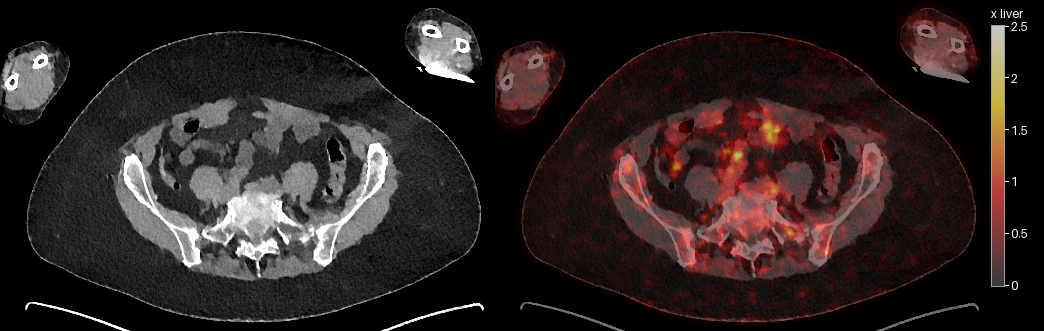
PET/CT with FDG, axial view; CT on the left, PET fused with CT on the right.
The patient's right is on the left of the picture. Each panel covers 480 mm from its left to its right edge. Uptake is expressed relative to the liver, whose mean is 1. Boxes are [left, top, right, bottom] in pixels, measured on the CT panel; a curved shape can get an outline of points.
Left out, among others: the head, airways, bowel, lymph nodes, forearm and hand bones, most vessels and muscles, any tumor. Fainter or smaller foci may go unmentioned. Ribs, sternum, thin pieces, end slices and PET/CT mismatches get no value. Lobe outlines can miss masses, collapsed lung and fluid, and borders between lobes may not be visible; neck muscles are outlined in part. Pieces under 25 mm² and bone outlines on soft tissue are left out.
Pelvic level.
[{"structure": "left iliac artery", "location": "[264, 177, 279, 184]"}, {"structure": "right iliac artery", "location": "[229, 167, 247, 184]"}, {"structure": "left iliac vein", "location": "[246, 181, 282, 196]"}, {"structure": "right iliac vein", "location": "[220, 184, 237, 203]"}, {"structure": "left deep back muscles", "location": "[264, 254, 311, 277]", "uptake": "mean uptake 0.3 times the liver's"}, {"structure": "right deep back muscles", "location": "[203, 251, 251, 278]", "uptake": "mean uptake 0.4 times the liver's"}, {"structure": "left gluteus medius", "location": "outline 391,170 394,190 384,216 356,243 337,250 341,230 378,192", "uptake": "mean uptake 0.2 times the liver's"}, {"structure": "right gluteus medius", "location": "outline 118,187 125,188 170,231 179,247 177,257 132,224 118,203", "uptake": "mean uptake 0.1 times the liver's"}, {"structure": "left psoas", "location": "[283, 164, 316, 198]", "uptake": "mean uptake 0.2 times the liver's"}, {"structure": "left iliacus", "location": "outline 363,165 365,181 356,200 333,220 321,221 321,213 336,211 343,206 360,178"}, {"structure": "right psoas", "location": "[192, 168, 222, 203]", "uptake": "mean uptake 0.2 times the liver's"}, {"structure": "right iliacus", "location": "[158, 204, 191, 224]"}, {"structure": "left ilium", "location": "outline 371,140 378,141 386,155 383,182 338,229 332,260 321,266 313,260 318,245 316,233 319,227 347,215 364,192 367,149", "uptake": "mean uptake 0.5 times the liver's"}, {"structure": "right ilium", "location": "outline 132,152 137,153 142,161 146,188 158,211 176,226 194,227 200,263 191,268 184,264 183,252 172,230 140,202 127,185 124,160", "uptake": "mean uptake 0.6 times the liver's"}, {"structure": "sacrum", "location": "[201, 195, 314, 245] and [236, 241, 277, 264]", "uptake": "mean uptake 0.6 times the liver's"}]